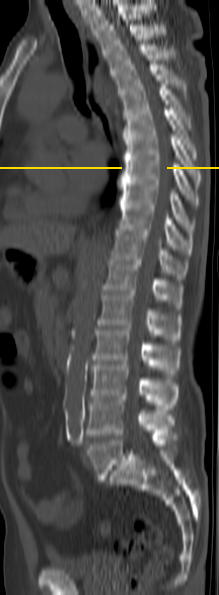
The yellow line on this side view shows where the following axial slice lies.
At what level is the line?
The line runs through the body of T8.
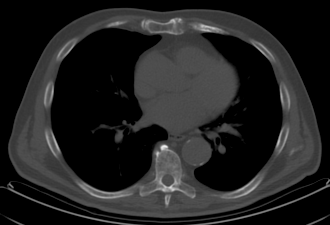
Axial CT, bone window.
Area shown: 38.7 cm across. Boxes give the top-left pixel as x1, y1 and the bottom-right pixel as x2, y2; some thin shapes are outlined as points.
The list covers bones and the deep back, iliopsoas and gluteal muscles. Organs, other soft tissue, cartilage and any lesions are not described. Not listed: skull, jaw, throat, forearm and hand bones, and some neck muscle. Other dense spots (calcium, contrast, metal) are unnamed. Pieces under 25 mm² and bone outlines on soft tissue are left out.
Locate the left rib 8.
Outline 260,174 262,178 259,183 246,194 234,198 221,198 211,194 226,194 241,189.
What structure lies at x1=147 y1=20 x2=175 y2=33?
Sternum.
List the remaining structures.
Left rib 7: x1=275 y1=126 x2=288 y2=154
Part of T7: x1=165 y1=194 x2=170 y2=205
Right paraspinal muscles: x1=132 y1=194 x2=162 y2=207
T8: x1=140 y1=145 x2=195 y2=197
Left rib 6: x1=280 y1=85 x2=289 y2=110
Right rib 8: outline 80,182 105,193 116,193 137,184 143,185 129,195 102,198 83,189 77,183
Right rib 6: x1=44 y1=83 x2=52 y2=107
Right rib 7: x1=45 y1=131 x2=60 y2=158
Left paraspinal muscles: x1=172 y1=194 x2=207 y2=208
Right rib 5: x1=56 y1=39 x2=75 y2=60
Left rib 5: x1=252 y1=41 x2=275 y2=62